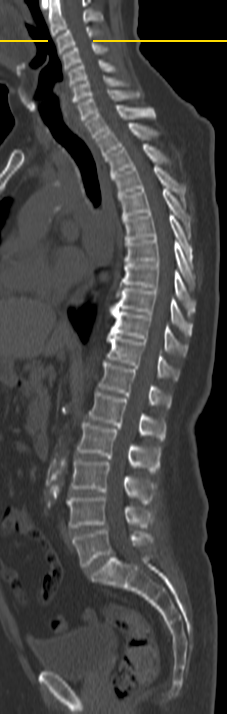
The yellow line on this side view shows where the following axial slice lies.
The line runs through the body of C3.
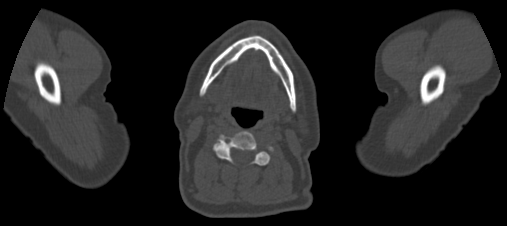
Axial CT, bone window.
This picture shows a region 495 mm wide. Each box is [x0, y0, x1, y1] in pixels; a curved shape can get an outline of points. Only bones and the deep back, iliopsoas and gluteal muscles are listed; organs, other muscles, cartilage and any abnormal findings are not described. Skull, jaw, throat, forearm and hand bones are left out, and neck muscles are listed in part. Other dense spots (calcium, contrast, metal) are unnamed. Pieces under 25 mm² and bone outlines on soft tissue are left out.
Structures:
C3 vertebra: [214, 131, 256, 162] and [252, 154, 268, 165]
Part of C4: [258, 151, 268, 156]
Left humerus: [420, 64, 446, 104]
Right humerus: [34, 60, 60, 104]